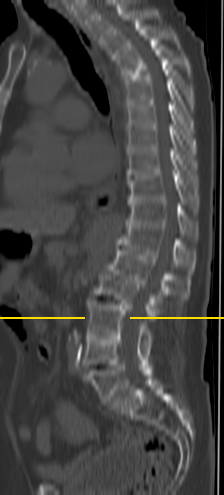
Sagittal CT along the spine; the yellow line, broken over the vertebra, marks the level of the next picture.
The line crosses the L3 vertebral body.
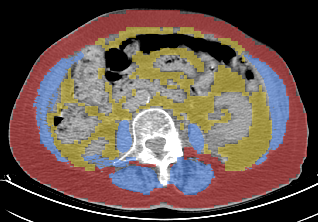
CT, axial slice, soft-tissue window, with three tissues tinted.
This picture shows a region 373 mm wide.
Tissue areas on this L3 slice:
Blue: skeletal muscle, 87 cm²
Yellow: visceral fat, 129 cm²
Red: subcutaneous fat, 212 cm²